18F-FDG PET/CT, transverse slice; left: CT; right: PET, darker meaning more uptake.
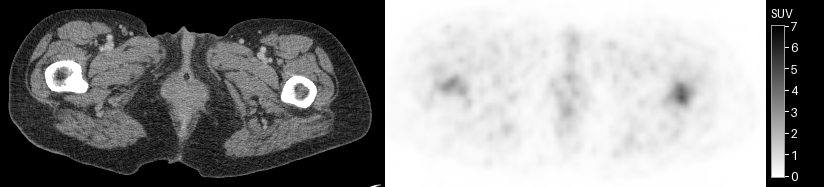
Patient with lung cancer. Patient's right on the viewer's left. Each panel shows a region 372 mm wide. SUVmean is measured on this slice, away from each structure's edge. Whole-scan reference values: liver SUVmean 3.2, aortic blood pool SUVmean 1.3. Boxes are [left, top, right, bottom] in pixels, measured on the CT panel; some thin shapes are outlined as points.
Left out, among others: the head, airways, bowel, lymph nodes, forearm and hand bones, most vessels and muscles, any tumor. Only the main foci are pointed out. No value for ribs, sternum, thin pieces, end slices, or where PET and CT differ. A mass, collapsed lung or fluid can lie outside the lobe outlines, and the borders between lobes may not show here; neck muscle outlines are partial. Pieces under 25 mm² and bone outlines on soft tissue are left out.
Level of the upper thighs, below the pelvic bones.
| Structure | Location | Uptake |
|---|---|---|
| left gluteus maximus | [226, 116, 327, 156] | SUVmean 0.6 |
| right gluteus maximus | [54, 108, 141, 147] | SUVmean 0.6 |
| left femur | [281, 75, 316, 107] | SUVmean 2.6 |
| right femur | [45, 60, 87, 93] | SUVmean 1.6 |